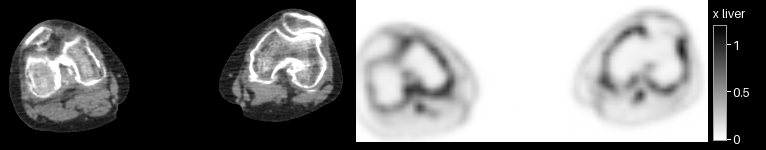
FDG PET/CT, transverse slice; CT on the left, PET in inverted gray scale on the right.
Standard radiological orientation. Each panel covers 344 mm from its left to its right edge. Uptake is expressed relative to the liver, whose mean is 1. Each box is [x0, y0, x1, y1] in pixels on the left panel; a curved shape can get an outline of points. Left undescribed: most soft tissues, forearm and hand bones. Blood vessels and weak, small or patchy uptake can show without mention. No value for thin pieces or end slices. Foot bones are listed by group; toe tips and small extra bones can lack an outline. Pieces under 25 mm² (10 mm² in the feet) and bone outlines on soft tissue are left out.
At or near the knees.
Left femur, [249, 29, 325, 91], mean uptake 0.1 times the liver's. Right femur, [26, 37, 104, 98], mean uptake 0.3 times the liver's away from the focus. Left patella, [283, 13, 323, 35], mean uptake 0.1 times the liver's. Right patella: [25, 27, 50, 46].
A focus of increased uptake lies in the left knee region, next to the left femur, at [323, 40, 329, 57]; peak uptake 1.1 times the liver's mean. Focal uptake at the edge of the right femur, at [50, 85, 68, 94]: peak uptake 1.0 times the liver's mean. A focus of increased uptake lies in the right knee region, next to the right femur, at [78, 81, 95, 94]; peak uptake 0.9 times the liver's mean. Blood vessels and other physiologic uptake can look like this, as can disease.